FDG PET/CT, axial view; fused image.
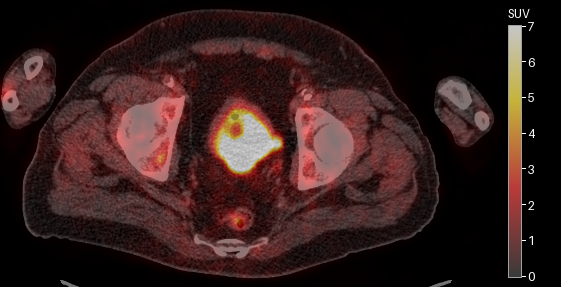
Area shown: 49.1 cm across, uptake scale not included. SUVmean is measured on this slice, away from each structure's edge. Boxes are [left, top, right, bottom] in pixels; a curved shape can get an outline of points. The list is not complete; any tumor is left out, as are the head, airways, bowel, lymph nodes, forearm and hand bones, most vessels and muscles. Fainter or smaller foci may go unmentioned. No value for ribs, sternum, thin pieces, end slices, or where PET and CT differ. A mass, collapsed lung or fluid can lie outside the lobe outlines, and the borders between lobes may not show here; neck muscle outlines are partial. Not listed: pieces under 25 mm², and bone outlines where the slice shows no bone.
The slice passes through the pelvis.
[{"structure": "urinary bladder", "location": "[207, 101, 277, 168]", "uptake": "peak above SUV 7, the top of the scale"}, {"structure": "left external iliac or femoral artery", "location": "[301, 87, 314, 98]"}, {"structure": "right external iliac or femoral artery", "location": "[163, 75, 173, 86]"}, {"structure": "left external iliac or femoral vein", "location": "[291, 93, 303, 109]"}, {"structure": "right external iliac or femoral vein", "location": "[172, 82, 183, 94]"}, {"structure": "left gluteus maximus", "location": "[271, 198, 407, 252]", "uptake": "SUVmean 0.6"}, {"structure": "right gluteus maximus", "location": "outline 60,181 151,202 180,222 194,248 191,251 172,248 160,238 125,221 58,211 52,205 52,192", "uptake": "SUVmean 0.6"}, {"structure": "left gluteus medius", "location": "[354, 153, 408, 203]", "uptake": "SUVmean 0.8"}, {"structure": "right gluteus medius", "location": "[58, 125, 100, 184]", "uptake": "SUVmean 1.1"}, {"structure": "left gluteus minimus", "location": "outline 377,136 385,139 384,154 379,164 356,183 346,184 346,178 366,157", "uptake": "SUVmean 0.9"}, {"structure": "right gluteus minimus", "location": "[94, 125, 133, 172]", "uptake": "SUVmean 1.1"}, {"structure": "left iliopsoas", "location": "[312, 90, 370, 115]", "uptake": "SUVmean 0.9"}, {"structure": "right iliopsoas", "location": "[107, 76, 165, 100]", "uptake": "SUVmean 0.9"}, {"structure": "left hip bone around the acetabulum", "location": "[295, 107, 348, 189]", "uptake": "SUVmean 1.6"}, {"structure": "right ilium and acetabulum", "location": "[120, 96, 185, 180]", "uptake": "SUVmean 1.5"}, {"structure": "sacrum", "location": "[194, 235, 267, 257]", "uptake": "SUVmean 0.6"}, {"structure": "left femur", "location": "[312, 123, 355, 163]", "uptake": "SUVmean 0.6"}, {"structure": "right femur", "location": "[129, 116, 154, 144]"}]